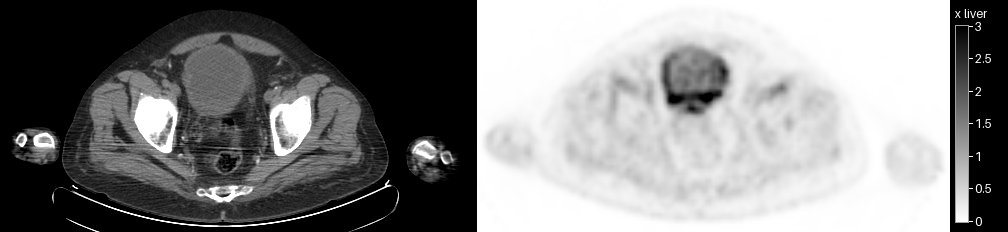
FDG PET/CT, axial view; CT on the left, PET in inverted gray scale on the right.
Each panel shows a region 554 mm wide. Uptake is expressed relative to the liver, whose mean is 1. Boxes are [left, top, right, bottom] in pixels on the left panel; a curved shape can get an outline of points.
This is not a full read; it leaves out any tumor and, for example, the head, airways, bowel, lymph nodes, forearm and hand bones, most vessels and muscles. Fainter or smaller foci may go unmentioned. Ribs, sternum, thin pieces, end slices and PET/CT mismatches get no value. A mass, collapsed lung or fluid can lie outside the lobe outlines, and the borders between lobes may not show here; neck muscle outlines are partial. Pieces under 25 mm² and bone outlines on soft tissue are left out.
Pelvic level.
Structures:
Urinary bladder: [184, 44, 250, 115]; peak over 3 x liver, where the scale ends
Left external iliac or femoral artery: [273, 86, 281, 93]
Right external iliac or femoral artery: [162, 80, 170, 87]
Left external iliac or femoral vein: [264, 90, 274, 102]
Right external iliac or femoral vein: [169, 84, 180, 96]
Left gluteus maximus: outline 354,149 357,157 345,167 270,195 255,194 257,188 293,164; mean uptake 0.5 times the liver's
Right gluteus maximus: outline 96,145 151,163 181,180 193,196 184,197 125,174 98,168 92,161 92,152; mean uptake 0.6 times the liver's
Left gluteus medius: [314, 98, 355, 152]; mean uptake 0.4 times the liver's
Right gluteus medius: [90, 95, 120, 149]; mean uptake 0.5 times the liver's
Left gluteus minimus: outline 322,96 329,96 332,101 329,118 316,140 300,150 299,147 315,120; mean uptake 0.5 times the liver's
Right gluteus minimus: outline 121,96 132,122 146,144 132,139 119,121 116,105; mean uptake 0.5 times the liver's
Left iliopsoas: [274, 77, 319, 102]; mean uptake 1.1 times the liver's
Right iliopsoas: [129, 73, 171, 98]; mean uptake 1.0 times the liver's
Left ilium and acetabulum: [270, 96, 310, 155]; mean uptake 0.5 times the liver's
Right ilium and acetabulum: [135, 94, 176, 152]; mean uptake 0.5 times the liver's
Coccyx or lowest sacrum: [197, 186, 252, 201]; mean uptake 0.4 times the liver's
Increased uptake in or close to the urinary bladder lies at [187, 63, 244, 112] and [241, 63, 249, 82]; highest among them: peak over 3 x liver, where the scale ends.